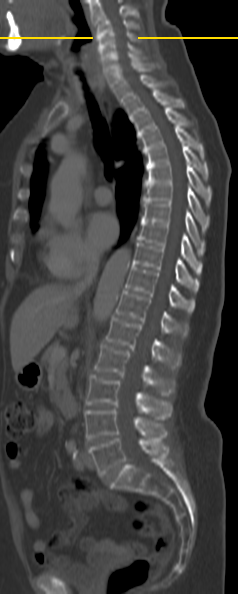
The yellow line on this side view shows where the following axial slice lies.
The slice is at C4.
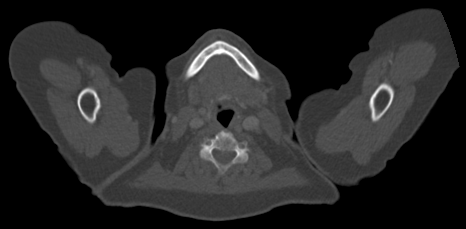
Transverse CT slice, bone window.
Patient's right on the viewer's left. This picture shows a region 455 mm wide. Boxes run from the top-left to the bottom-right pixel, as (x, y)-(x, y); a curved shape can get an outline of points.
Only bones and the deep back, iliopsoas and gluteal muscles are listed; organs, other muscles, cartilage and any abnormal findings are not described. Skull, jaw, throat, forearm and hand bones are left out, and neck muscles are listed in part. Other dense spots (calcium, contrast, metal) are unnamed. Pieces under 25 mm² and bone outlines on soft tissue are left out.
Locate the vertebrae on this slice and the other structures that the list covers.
| Structure | Location |
|---|---|
| C4 vertebra | (200, 131)-(248, 173) |
| left humerus | (369, 80)-(394, 121) |
| right humerus | (77, 86)-(100, 122) |